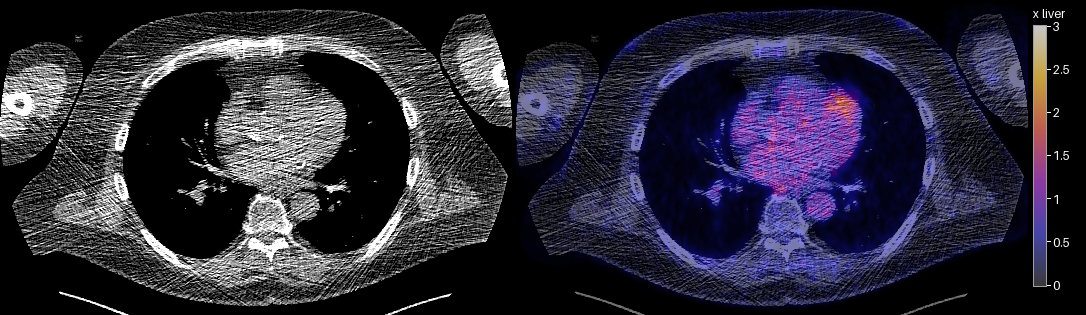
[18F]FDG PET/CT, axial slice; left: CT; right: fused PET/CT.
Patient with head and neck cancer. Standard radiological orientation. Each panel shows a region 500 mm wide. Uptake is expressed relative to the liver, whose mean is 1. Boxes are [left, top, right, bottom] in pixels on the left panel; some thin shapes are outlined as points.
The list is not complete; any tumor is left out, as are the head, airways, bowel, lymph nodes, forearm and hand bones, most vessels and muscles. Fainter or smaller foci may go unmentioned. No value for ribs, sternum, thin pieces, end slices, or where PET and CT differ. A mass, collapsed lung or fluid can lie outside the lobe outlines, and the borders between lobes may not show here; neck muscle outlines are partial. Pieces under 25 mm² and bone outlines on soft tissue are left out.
Thoracic level.
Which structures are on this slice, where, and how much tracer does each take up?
Outlined structures:
Left lower lobe: [296, 136, 407, 254]; mean uptake 0.2 times the liver's
Right lower lobe: [124, 167, 255, 258]; mean uptake 0.2 times the liver's
Right middle lobe: [124, 77, 228, 178]; mean uptake 0.2 times the liver's
Left upper lobe: [296, 53, 404, 169]; mean uptake 0.2 times the liver's
Right upper lobe: [169, 63, 225, 82]
Myocardium: [283, 89, 350, 167]; mean uptake 1.0 times the liver's
Left atrium: [231, 137, 305, 184]; mean uptake 1.0 times the liver's
Right atrium: [214, 97, 241, 144]; mean uptake 0.9 times the liver's
Left ventricle: [282, 105, 335, 155]; mean uptake 0.9 times the liver's
Right ventricle: [254, 76, 313, 115]; mean uptake 0.8 times the liver's
Aorta: [240, 110, 274, 142] and [288, 192, 317, 221]; mean uptake 0.9 times the liver's
Left deep back muscles: [276, 251, 319, 278]; mean uptake 0.5 times the liver's
Right deep back muscles: [219, 251, 265, 278]; mean uptake 0.4 times the liver's
Left humerus: [491, 62, 507, 87]; mean uptake 0.2 times the liver's
Right humerus: [4, 92, 33, 116]; mean uptake 0.3 times the liver's
Sternum: [241, 39, 275, 56]
Vertebra: [249, 197, 283, 232] and [249, 242, 287, 258]; mean uptake 0.5 times the liver's
Right ribs: [143, 67, 168, 85] and [116, 124, 127, 148] and [115, 174, 127, 199] and outline 143,229 185,266 178,265 159,253 149,243 142,232
Left ribs: [349, 51, 376, 69] and [403, 100, 416, 126] and [406, 157, 417, 185] and outline 397,213 399,215 390,234 375,251 363,257 372,242 and [284, 224, 290, 235]